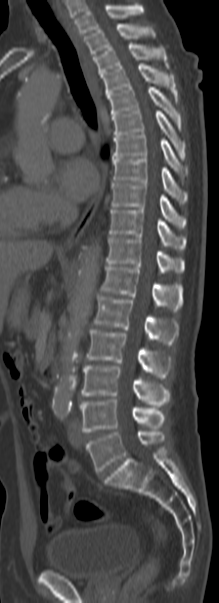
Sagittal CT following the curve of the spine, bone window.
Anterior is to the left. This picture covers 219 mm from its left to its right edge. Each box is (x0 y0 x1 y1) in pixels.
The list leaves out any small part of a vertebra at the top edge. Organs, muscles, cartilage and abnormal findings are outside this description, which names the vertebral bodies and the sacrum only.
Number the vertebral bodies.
C7 at (67 0 86 15) (only partly shown). T1: (76 14 97 32). T2: (85 33 107 50). T3 at (96 51 117 70). T4 at (102 69 128 92). T5: (109 90 136 113). T6: (114 112 142 134). The T7 vertebra is at (115 135 146 155). T8 at (114 159 146 182). T9 at (112 186 146 206). T10: (110 212 143 235). The T11 vertebra is at (108 240 140 263). T12: (104 270 139 294). The L1 vertebra is at (96 300 131 326). L2 at (88 330 125 359). L3: (82 366 119 395). L4 at (81 399 117 431). The L5 vertebra is at (87 434 123 468). The sacrum and coccyx are at (104 447 196 590).